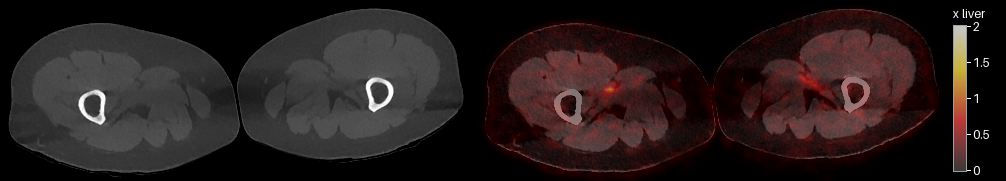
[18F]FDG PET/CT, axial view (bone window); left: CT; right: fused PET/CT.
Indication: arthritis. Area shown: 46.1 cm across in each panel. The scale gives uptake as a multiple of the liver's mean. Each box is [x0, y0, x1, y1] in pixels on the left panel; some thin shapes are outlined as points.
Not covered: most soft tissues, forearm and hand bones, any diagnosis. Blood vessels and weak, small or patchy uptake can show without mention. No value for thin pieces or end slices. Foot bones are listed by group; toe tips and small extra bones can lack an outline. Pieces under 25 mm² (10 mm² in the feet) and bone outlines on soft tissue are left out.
The slice passes through the thighs.
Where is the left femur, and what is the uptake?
At [366, 74, 394, 112]; mean uptake 0.2 times the liver's.
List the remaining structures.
Right femur: [77, 88, 105, 124]; mean uptake 0.2 times the liver's